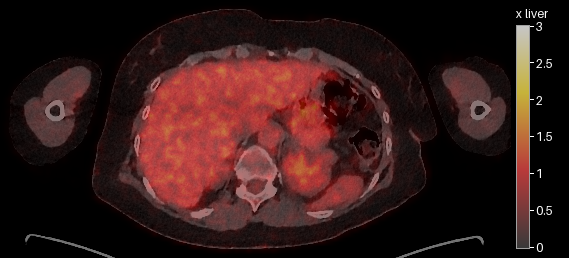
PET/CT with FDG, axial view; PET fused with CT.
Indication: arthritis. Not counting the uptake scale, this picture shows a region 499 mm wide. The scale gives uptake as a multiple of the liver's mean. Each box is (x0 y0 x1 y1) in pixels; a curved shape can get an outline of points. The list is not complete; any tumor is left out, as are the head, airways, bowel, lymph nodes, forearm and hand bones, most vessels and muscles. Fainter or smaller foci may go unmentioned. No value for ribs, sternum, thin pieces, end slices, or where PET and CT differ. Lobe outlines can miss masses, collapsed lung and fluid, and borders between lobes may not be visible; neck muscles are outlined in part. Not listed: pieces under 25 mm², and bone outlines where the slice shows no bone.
Abdomen.
Outlined structures:
- Left adrenal gland: (287 141 293 148)
- Right adrenal gland: (229 147 236 153)
- Left kidney: (284 152 333 196)
- Right kidney: (220 164 228 174)
- Liver: (140 60 326 206); here 1.0 times the whole liver's mean
- Pancreas: (307 141 337 163)
- Spleen: (315 177 362 208); mean uptake 0.8 times the liver's
- Stomach: (292 77 330 143); mean uptake 1.0 times the liver's
- Aorta: (258 124 280 146); mean uptake 0.8 times the liver's
- Inferior vena cava: (231 127 250 146)
- Left deep back muscles: (260 199 306 225); mean uptake 0.2 times the liver's
- Right deep back muscles: (208 199 249 228); mean uptake 0.3 times the liver's
- Left humerus: (470 100 491 119); mean uptake 0.1 times the liver's
- Right humerus: (45 100 64 120); mean uptake 0.1 times the liver's
- Vertebrae (parts of two levels): (235 146 277 191) and (237 190 276 211); mean uptake 0.5 times the liver's
- Right ribs: (179 58 192 66) and (150 78 159 91) and (142 105 149 118) and (134 135 139 155) and (143 178 156 198) and (193 208 213 217)
- Left ribs: (373 87 379 98) and (384 112 387 123) and (387 139 390 154) and (359 173 378 198) and (307 210 330 217)